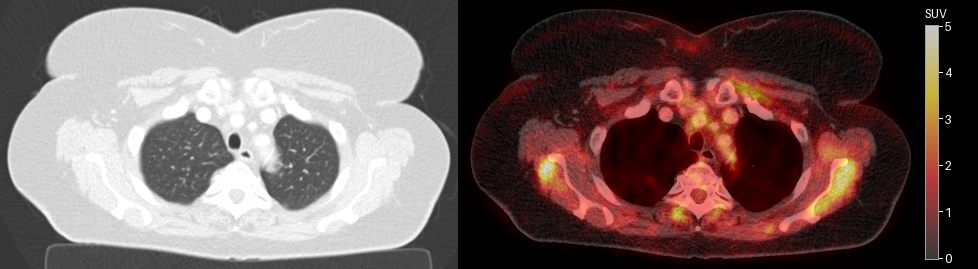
PET/CT with FDG, axial slice (lung window); CT on the left, PET fused with CT on the right.
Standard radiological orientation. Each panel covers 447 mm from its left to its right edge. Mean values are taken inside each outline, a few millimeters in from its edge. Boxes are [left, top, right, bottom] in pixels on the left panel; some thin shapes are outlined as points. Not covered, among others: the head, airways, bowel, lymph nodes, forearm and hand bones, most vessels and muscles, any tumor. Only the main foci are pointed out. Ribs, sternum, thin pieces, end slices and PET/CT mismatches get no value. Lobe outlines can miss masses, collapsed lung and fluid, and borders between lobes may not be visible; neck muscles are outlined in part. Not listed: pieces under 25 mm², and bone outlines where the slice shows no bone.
Chest.
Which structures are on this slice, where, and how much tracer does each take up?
| Structure | Location | Uptake |
|---|---|---|
| upper lobe of the left lung | [260, 114, 338, 210] | mean SUV 0.5 |
| upper lobe of the right lung | [140, 111, 233, 204] | mean SUV 0.6 |
| left paraspinal muscles | [240, 210, 273, 232] | mean SUV 1.8 |
| right paraspinal muscles | [196, 207, 230, 230] | mean SUV 2.3 |
| left clavicle | [254, 82, 276, 103] | mean SUV 1.3 |
| right clavicle | [197, 80, 220, 101] | mean SUV 1.4 |
| left scapula | outline 377,158 385,161 372,171 368,188 354,202 352,212 356,218 351,222 335,219 323,230 320,229 318,223 321,219 344,209 365,188 369,165 | - |
| right scapula | outline 90,153 101,157 108,183 124,199 147,210 148,222 144,221 141,210 135,206 128,207 121,217 112,213 118,205 117,198 104,182 100,167 86,158 | - |
| sternum | [245, 79, 257, 89] and [221, 81, 228, 87] | - |
| vertebrae (parts of two levels) | [220, 162, 255, 182] and [206, 185, 267, 216] | mean SUV 2.1 |
| right ribs | [163, 100, 187, 118] and [128, 128, 142, 155] and [133, 177, 158, 204] and [207, 177, 220, 193] | - |
| left ribs | [285, 99, 310, 119] and [330, 123, 344, 142] and [330, 170, 347, 199] and [254, 179, 268, 199] | - |
A focus of increased uptake lies at the level of the chest, 15 cm right of the midline, next to the right scapula, at [79, 162, 89, 174]; peak above the display maximum of SUV 5. There is a focus of increased uptake at the level of the chest, 14 cm left of the midline, next to the left scapula (SUV up to 4.4 here), at [383, 166, 387, 171].